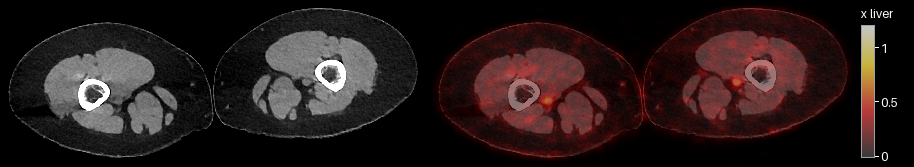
18F-FDG PET/CT, axial slice; CT on the left, PET fused with CT on the right.
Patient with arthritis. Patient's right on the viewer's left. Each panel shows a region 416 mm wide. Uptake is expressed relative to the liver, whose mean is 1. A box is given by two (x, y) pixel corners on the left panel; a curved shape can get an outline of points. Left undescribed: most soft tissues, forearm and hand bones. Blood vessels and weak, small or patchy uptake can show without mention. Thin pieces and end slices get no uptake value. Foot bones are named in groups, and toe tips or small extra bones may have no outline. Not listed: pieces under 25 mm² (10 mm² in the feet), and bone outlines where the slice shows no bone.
Thigh level.
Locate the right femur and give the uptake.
At (77, 77)-(110, 110); mean uptake 0.1 times the liver's.
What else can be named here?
Left femur: (315, 59)-(346, 90); mean uptake 0.1 times the liver's